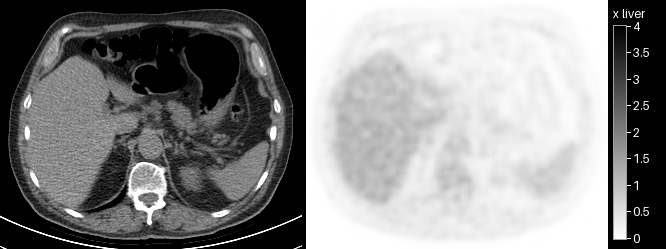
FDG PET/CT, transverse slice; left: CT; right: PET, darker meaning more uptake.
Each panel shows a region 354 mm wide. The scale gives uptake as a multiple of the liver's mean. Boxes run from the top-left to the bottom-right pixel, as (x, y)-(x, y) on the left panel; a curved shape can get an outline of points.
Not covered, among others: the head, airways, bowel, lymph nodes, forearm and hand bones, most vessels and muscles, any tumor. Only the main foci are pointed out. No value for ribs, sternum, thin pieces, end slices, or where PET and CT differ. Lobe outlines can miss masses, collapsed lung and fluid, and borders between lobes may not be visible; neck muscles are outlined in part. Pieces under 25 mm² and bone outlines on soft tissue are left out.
Abdominal level.
Outlined structures:
Left adrenal gland: (174, 142)-(186, 155)
Right adrenal gland: (115, 136)-(128, 145)
Left kidney: (181, 166)-(199, 188)
Liver: (28, 55)-(140, 206); here 1.0 times the whole liver's mean
Right lower lobe: (101, 189)-(125, 208)
Pancreas: (165, 100)-(196, 133); mean uptake 0.5 times the liver's
Spleen: (209, 141)-(268, 200); mean uptake 0.7 times the liver's
Stomach: (132, 33)-(237, 127); mean uptake 0.2 times the liver's
Aorta: (138, 133)-(162, 158); mean uptake 0.8 times the liver's
Inferior vena cava: (115, 122)-(136, 133)
Portal and splenic vein: (202, 146)-(222, 162)
Left deep back muscles: (155, 207)-(207, 228); mean uptake 0.3 times the liver's
Right deep back muscles: (93, 208)-(144, 229); mean uptake 0.3 times the liver's
Vertebrae (parts of two levels): (129, 162)-(165, 206) and (137, 205)-(162, 224); mean uptake 0.9 times the liver's
Right ribs: (24, 95)-(30, 108) and (25, 126)-(28, 138) and (30, 171)-(38, 186) and (64, 209)-(82, 217)
Left ribs: (274, 100)-(279, 112) and (270, 126)-(275, 139) and (256, 172)-(267, 188) and (212, 210)-(228, 216)